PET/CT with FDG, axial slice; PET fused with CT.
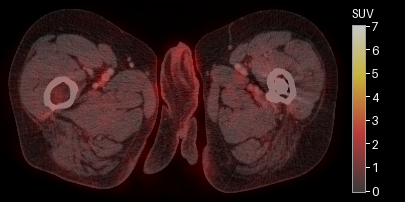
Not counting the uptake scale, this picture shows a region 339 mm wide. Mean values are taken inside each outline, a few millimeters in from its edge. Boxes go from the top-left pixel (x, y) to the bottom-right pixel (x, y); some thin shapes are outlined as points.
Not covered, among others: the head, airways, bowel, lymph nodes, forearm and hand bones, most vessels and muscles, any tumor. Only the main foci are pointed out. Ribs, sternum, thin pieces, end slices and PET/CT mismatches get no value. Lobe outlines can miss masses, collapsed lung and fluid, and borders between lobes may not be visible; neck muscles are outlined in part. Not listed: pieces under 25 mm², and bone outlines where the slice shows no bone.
Upper thighs.
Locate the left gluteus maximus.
At (273, 143) to (287, 159).
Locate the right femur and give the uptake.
At (43, 76) to (77, 109); mean SUV 1.0.
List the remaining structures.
Right gluteus maximus: (49, 124) to (105, 170); mean SUV 0.7
Left femur: (266, 68) to (296, 103); mean SUV 0.7